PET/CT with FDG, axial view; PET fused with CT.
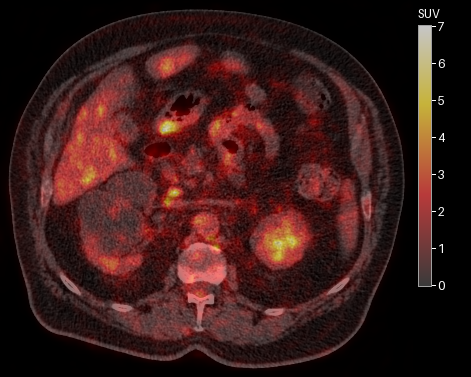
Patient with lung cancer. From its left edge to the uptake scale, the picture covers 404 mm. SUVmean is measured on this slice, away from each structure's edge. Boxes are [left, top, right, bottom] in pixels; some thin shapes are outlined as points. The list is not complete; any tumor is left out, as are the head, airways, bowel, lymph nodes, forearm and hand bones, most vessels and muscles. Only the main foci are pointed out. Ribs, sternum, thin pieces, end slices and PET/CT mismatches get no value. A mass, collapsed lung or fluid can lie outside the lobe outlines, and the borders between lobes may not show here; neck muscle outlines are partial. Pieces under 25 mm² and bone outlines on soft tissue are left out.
Abdomen.
| Structure | Location | Uptake |
|---|---|---|
| gallbladder | [114, 113, 138, 141] | SUVmean about 1.1, below the liver |
| left kidney | [250, 209, 309, 269] | SUVmean about 3.1, above the liver |
| right kidney | [79, 192, 142, 274] | SUVmean about 1.2, below the liver |
| liver | [53, 65, 136, 203] and [145, 44, 199, 78] | SUVmean about 2.3 |
| pancreas | [180, 144, 204, 171] and [185, 181, 192, 186] | - |
| spleen | [339, 198, 358, 255] | - |
| stomach | [154, 89, 207, 132] | SUVmean about 1.6; within 1 cm of its outline or inside it: peak over SUV 7, where the scale ends |
| aorta | [193, 212, 218, 237] | SUVmean about 2.5, similar to the liver |
| inferior vena cava | [170, 199, 184, 208] | - |
| portal and splenic vein | [188, 164, 202, 174] | - |
| left deep back muscles | [205, 303, 279, 342] | SUVmean about 0.8 |
| right deep back muscles | [126, 304, 193, 335] | SUVmean about 0.8 |
| right psoas | [166, 272, 173, 283] | - |
| vertebrae (parts of two levels) | [185, 242, 219, 251] and [179, 269, 225, 283] and outline 188,295 195,295 197,298 212,295 213,302 205,303 202,307 201,331 194,329 197,325 197,304 188,302 | - |
| right ribs | [42, 187, 50, 205] and [60, 272, 79, 294] and [111, 304, 130, 311] | - |
| left ribs | [362, 192, 370, 217] and [328, 276, 349, 292] and [266, 309, 284, 314] | - |
On PET there is increased uptake at [271, 230, 297, 259], in or next to the left kidney (peak SUV 6.1 in this picture).